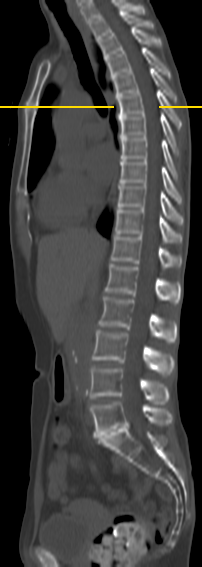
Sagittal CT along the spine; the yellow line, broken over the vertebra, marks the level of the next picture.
The slice is at T6.
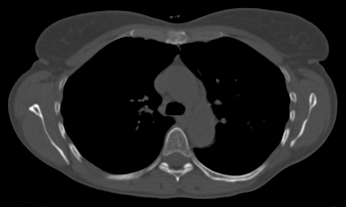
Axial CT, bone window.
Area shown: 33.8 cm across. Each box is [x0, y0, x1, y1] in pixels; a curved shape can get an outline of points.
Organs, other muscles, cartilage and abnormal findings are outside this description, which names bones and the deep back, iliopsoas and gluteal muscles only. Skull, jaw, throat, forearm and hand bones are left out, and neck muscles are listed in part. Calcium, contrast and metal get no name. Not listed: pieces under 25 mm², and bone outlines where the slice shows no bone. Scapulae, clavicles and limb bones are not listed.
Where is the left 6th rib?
At [281, 129, 288, 145].
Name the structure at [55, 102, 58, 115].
Right 4th rib.
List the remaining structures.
Right 5th rib: [59, 123, 65, 139]
T6 vertebra: [162, 128, 190, 156] and [159, 165, 192, 179]
Left 7th rib: outline 191,154 208,169 230,176 243,176 265,165 260,172 248,179 239,181 212,179 192,162
Right 7th rib: [109, 157, 161, 178]
Right 2nd rib: [113, 31, 132, 39]
Right 3rd rib: [59, 77, 66, 90]
Right deep back muscles: [144, 171, 174, 188]
Part of T7: [184, 164, 192, 167]
Left 3rd rib: [280, 68, 289, 81]
Sternum: [163, 31, 187, 43]
Left 4th rib: [290, 92, 296, 102]
Left deep back muscles: [183, 173, 211, 190]
Right 6th rib: [69, 145, 80, 161]
Left 5th rib: [290, 111, 294, 121]